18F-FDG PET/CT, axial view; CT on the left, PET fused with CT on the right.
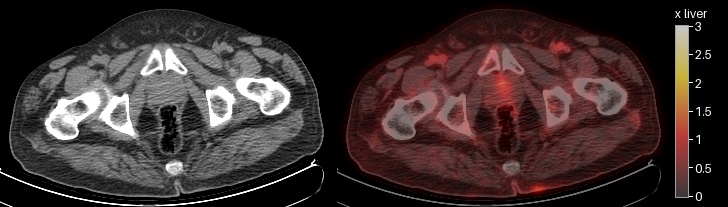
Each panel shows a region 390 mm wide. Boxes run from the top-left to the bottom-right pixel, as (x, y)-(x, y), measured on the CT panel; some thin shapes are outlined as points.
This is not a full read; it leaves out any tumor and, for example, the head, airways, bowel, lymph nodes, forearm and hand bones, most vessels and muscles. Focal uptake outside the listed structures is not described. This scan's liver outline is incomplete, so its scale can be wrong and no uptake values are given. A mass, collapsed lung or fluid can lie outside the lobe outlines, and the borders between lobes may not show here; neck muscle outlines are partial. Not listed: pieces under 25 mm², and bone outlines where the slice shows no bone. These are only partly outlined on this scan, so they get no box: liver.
Pelvic level.
[{"structure": "right femoral artery", "location": "(93, 56)-(97, 60)"}, {"structure": "left gluteus maximus", "location": "(195, 113)-(301, 177)"}, {"structure": "right gluteus maximus", "location": "(40, 143)-(157, 186)"}, {"structure": "left iliopsoas muscle", "location": "(234, 51)-(259, 73)"}, {"structure": "right iliopsoas muscle", "location": "(65, 65)-(93, 90)"}, {"structure": "left ischium", "location": "(206, 87)-(234, 126)"}, {"structure": "left body of the pubic bone", "location": "(165, 48)-(186, 74)"}, {"structure": "right acetabulum and ischium", "location": "(100, 94)-(136, 137)"}, {"structure": "right pubis", "location": "(141, 49)-(162, 75)"}, {"structure": "coccyx or lowest sacrum", "location": "(166, 162)-(182, 173)"}, {"structure": "left femur", "location": "(236, 77)-(289, 114)"}, {"structure": "right femur", "location": "(46, 91)-(101, 139) and (105, 92)-(112, 104)"}]